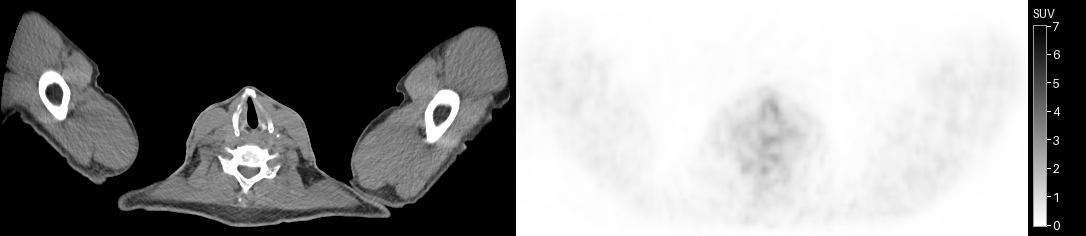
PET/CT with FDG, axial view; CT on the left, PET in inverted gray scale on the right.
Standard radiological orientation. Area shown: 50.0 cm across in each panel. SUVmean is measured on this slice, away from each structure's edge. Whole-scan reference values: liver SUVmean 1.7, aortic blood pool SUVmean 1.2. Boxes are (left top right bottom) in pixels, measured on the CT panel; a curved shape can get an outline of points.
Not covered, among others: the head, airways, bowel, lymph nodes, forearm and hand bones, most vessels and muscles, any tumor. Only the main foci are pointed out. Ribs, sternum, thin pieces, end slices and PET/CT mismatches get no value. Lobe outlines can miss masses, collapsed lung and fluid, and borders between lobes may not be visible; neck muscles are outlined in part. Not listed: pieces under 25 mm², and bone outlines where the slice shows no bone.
Middle of the neck.
| Structure | Location | Uptake |
|---|---|---|
| left paraspinal muscles (part) | (254 183 274 203) | mean SUV 0.7 |
| right paraspinal muscles (part) | (212 178 233 197) | mean SUV 0.4 |
| left humerus | (424 89 459 143) | mean SUV 0.5 |
| right humerus | (39 70 70 120) | mean SUV 0.5 |
| cervical vertebra | (220 146 279 191) | mean SUV 1.6 |